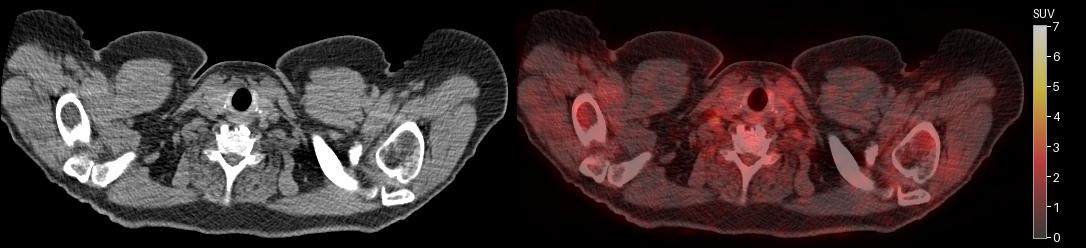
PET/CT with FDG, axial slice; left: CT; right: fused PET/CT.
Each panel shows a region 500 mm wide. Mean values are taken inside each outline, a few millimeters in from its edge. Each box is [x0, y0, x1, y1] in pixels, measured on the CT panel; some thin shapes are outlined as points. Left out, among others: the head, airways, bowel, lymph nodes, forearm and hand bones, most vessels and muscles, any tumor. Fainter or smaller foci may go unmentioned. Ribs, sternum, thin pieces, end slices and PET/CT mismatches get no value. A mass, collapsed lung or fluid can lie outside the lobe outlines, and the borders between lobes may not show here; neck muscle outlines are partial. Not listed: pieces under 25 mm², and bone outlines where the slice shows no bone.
The slice passes through the lower neck.
[{"structure": "left thyroid lobe", "location": "[259, 97, 269, 107] and [259, 109, 267, 118]"}, {"structure": "right thyroid lobe", "location": "[215, 94, 224, 113]"}, {"structure": "left deep back muscles (part)", "location": "[237, 167, 273, 200]", "uptake": "SUVmean 0.9"}, {"structure": "right deep back muscles (part)", "location": "[191, 164, 222, 194]", "uptake": "SUVmean 1.0"}, {"structure": "left clavicle", "location": "outline 313,133 322,138 346,175 357,182 355,189 338,185 324,172 313,144 and [370, 189, 375, 195]", "uptake": "SUVmean 0.7"}, {"structure": "right clavicle", "location": "[91, 152, 136, 185]", "uptake": "SUVmean 0.9"}, {"structure": "left humerus", "location": "[375, 122, 423, 184]", "uptake": "SUVmean 1.3"}, {"structure": "right humerus", "location": "[56, 93, 93, 152]", "uptake": "SUVmean 1.7"}, {"structure": "left scapula", "location": "[382, 187, 413, 206] and [343, 143, 361, 178]", "uptake": "SUVmean 1.0"}, {"structure": "right scapula", "location": "[63, 153, 93, 182]", "uptake": "SUVmean 1.2"}, {"structure": "cervical vertebrae (parts of two levels)", "location": "[217, 126, 259, 151] and [218, 143, 225, 151] and [238, 146, 251, 154] and outline 208,149 219,153 223,162 231,167 237,166 246,156 255,153 260,153 262,159 256,163 246,163 234,175 228,189 226,170 219,160 209,159 204,152", "uptake": "SUVmean 2.0"}]